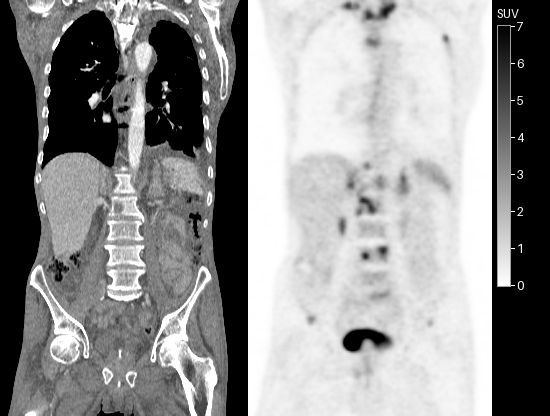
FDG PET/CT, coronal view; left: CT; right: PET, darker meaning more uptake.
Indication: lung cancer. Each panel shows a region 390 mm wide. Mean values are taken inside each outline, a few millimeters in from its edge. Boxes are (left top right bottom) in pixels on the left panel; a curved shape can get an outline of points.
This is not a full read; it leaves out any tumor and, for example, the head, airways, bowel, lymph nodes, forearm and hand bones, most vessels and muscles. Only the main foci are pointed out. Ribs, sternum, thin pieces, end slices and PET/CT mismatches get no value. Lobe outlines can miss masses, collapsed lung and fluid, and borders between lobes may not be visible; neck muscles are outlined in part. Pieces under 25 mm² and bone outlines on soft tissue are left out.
The plane lies in the middle of the trunk.
The left adrenal gland is at (147 167 157 196). The right adrenal gland is at (99 176 106 194). Urinary bladder at (95 339 106 351) and (102 337 108 342). Liver, (42 154 98 256), SUVmean 1.3. The left lower lobe is at (147 58 202 156) and (151 90 161 106), SUVmean 0.4, well below the liver. Right lower lobe (43 99 116 162) and (86 90 90 100) and (109 75 114 78) and (95 84 100 87): SUVmean 0.3, well below the liver. Right middle lobe: (48 90 86 108). The left upper lobe is at (149 21 198 70), SUVmean 0.4, well below the liver. Right upper lobe (48 11 117 93): SUVmean 0.3, well below the liver. Spleen (161 157 198 192): SUVmean 2.0, above the liver. Stomach at (163 174 170 179). The aorta is at (127 81 143 171) and (135 43 151 72), SUVmean 1.2, similar to the liver. Right iliac vein: (97 279 105 299). The left gluteus medius is at (200 285 219 351), SUVmean 0.5. Right gluteus medius (24 290 36 336): SUVmean 0.4. Left gluteus minimus, (187 304 204 353), SUVmean 0.5. Right gluteus minimus, (37 294 49 336), SUVmean 0.4. Left iliopsoas, outline 146,221 165,295 169,298 179,296 192,283 192,289 185,301 178,308 166,314 163,314 158,308 157,300 153,297 146,276 147,264 144,256 146,238 141,231 141,227, SUVmean 0.7. Right iliopsoas, outline 102,227 104,229 102,246 105,253 105,261 98,281 96,297 85,311 82,319 75,319 66,312 54,297 50,285 67,300 74,299 and (43 362 55 378), SUVmean 0.7. Left ilium and acetabulum, outline 201,266 208,270 210,278 204,288 197,294 187,313 185,322 187,340 185,342 176,342 174,340 162,348 158,348 155,352 154,361 151,361 153,343 160,331 162,320 168,313 178,309 191,295, SUVmean 0.8. Left pubic bone (125 371 135 387): SUVmean 0.7. Right ilium and acetabulum, outline 38,264 42,268 45,284 53,297 61,305 61,308 82,326 88,343 87,357 83,355 82,346 78,346 69,338 62,338 54,333 54,320 50,307 41,292 29,282 31,280 31,272, SUVmean 0.8. The right pubic bone is at (102 367 112 383), SUVmean 1.6. Sacrum: (109 294 138 299). Right clavicle: (77 0 82 1). The left femur is at (159 339 216 415), SUVmean 0.4. The right femur is at (50 335 78 364) and (24 410 35 415), SUVmean 0.5. The left humerus is at (203 0 223 6). The right humerus is at (26 0 54 12), SUVmean 0.4. Left scapula, outline 198,0 202,0 204,4 218,7 218,27 214,31 225,54 227,64 226,93 223,98 220,96 221,69 218,54 209,24 199,6 and (184 0 191 3), SUVmean 0.6. The right scapula is at (62 0 71 5) and (42 11 49 16). The vertebrae (parts of 9 levels) are at (117 0 130 5) and (138 2 148 8) and (117 6 122 12) and (132 17 137 23) and (121 36 130 44) and (120 167 124 170) and (114 174 133 192) and (109 197 143 218) and (107 221 141 239) and (105 245 145 265) and (107 270 145 289), SUVmean 1.8 outside the foci. Right ribs at (95 0 107 10) and (62 21 71 31) and (52 37 59 50) and (45 64 49 74) and (43 86 49 96) and (42 107 47 117) and (43 126 47 140) and (38 152 42 164) and (35 174 40 183) and (40 202 44 213). Left ribs: outline 153,2 167,6 168,9 169,6 171,11 176,9 173,12 184,15 187,19 187,23 180,20 178,16 166,8 165,10 164,8 152,8 151,10 148,10 146,6 and (194 36 201 42) and (199 51 204 59) and (202 67 206 78) and (203 92 208 104) and (203 116 208 128) and (205 137 210 153) and (209 167 211 177) and (207 193 210 205) and (204 219 206 226).
On PET there is increased uptake at (94 328 141 351), in or next to the urinary bladder (peak above SUV 7, the top of the scale).
There is a focus of increased uptake in the chest, near the midline, next to the spine (peak SUV 6.6 in this picture), at (114 0 146 20). A focus of increased uptake lies in the spine, at (114 253 119 258); peak SUV 6.2 in this picture. Focal uptake in the spine, at (111 197 126 213): peak SUV 5.9 in this picture. There is a focus of increased uptake in the spine (peak SUV 5.9 in this picture), at (130 247 138 254). A focus of increased uptake lies at the edge of a right rib, at (94 2 103 8); peak SUV 5.3 in this picture. A focus of increased uptake lies in the spine, at (111 210 112 213); peak SUV 4.1 in this picture.
There is also increased uptake at (92 221 95 229) (peak SUV 4.7 in this picture).